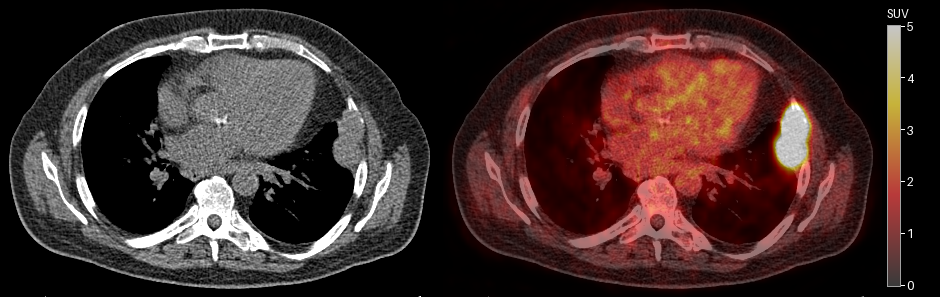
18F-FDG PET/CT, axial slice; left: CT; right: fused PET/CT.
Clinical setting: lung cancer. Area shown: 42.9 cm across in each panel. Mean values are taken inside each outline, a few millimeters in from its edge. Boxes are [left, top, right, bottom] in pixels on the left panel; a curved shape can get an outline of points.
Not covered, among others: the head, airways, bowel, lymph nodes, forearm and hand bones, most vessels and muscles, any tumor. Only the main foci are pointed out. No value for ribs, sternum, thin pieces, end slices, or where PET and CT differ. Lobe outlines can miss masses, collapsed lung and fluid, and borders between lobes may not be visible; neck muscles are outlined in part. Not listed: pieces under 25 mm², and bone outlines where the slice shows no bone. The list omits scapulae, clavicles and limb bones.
Chest.
[{"structure": "lower lobe of the left lung", "location": "[249, 156, 353, 243]", "uptake": "mean SUV 0.7"}, {"structure": "lower lobe of the right lung", "location": "[81, 131, 193, 232]", "uptake": "mean SUV 0.6"}, {"structure": "middle lobe of the right lung", "location": "[83, 58, 165, 155]", "uptake": "mean SUV 0.6"}, {"structure": "upper lobe of the left lung", "location": "outline 326,124 335,125 329,140 330,156 339,169 350,173 351,181 344,178 329,180 314,172 300,158 283,157 307,145", "uptake": "mean SUV 0.6"}, {"structure": "upper lobe of the right lung", "location": "[111, 62, 139, 78]"}, {"structure": "heart muscle", "location": "outline 283,61 302,62 311,68 316,81 313,101 304,123 290,141 274,149 254,149 249,141 267,138 291,123 305,97 306,76 297,69 283,69 261,78 237,100 229,97 228,91 254,71", "uptake": "mean SUV 2.0"}, {"structure": "left atrium", "location": "[175, 121, 248, 170]", "uptake": "mean SUV 1.9"}, {"structure": "right atrium", "location": "[158, 78, 193, 124]", "uptake": "mean SUV 1.7"}, {"structure": "left ventricle", "location": "[223, 70, 305, 140]", "uptake": "mean SUV 2.2"}, {"structure": "right ventricle", "location": "[186, 55, 279, 92]", "uptake": "mean SUV 1.9"}, {"structure": "aorta", "location": "[232, 170, 259, 195] and [192, 95, 217, 118]", "uptake": "mean SUV 2.0"}, {"structure": "left paraspinal muscles", "location": "[220, 242, 260, 266]", "uptake": "mean SUV 0.6"}, {"structure": "right paraspinal muscles", "location": "[165, 238, 210, 260]", "uptake": "mean SUV 0.9"}, {"structure": "sternum", "location": "[208, 33, 246, 50]"}, {"structure": "vertebrae (parts of two levels)", "location": "[176, 178, 249, 249] and [210, 241, 217, 258]", "uptake": "mean SUV 1.6"}, {"structure": "right ribs", "location": "outline 148,48 157,48 157,52 137,58 115,70 108,77 104,77 115,65 127,61 132,56 and [74, 107, 85, 146] and [77, 178, 96, 218] and outline 193,205 197,214 195,221 171,237 146,246 129,243 164,230 182,218"}, {"structure": "left ribs", "location": "[297, 45, 330, 72] and [349, 99, 359, 131] and [354, 164, 365, 197] and outline 236,211 241,219 264,239 269,245 269,250 251,249 249,236 238,229 232,221 and outline 348,216 342,231 319,251 302,258 283,255 307,252 315,242"}]
Increased uptake in the chest, left of the midline, next to the upper lobe of the left lung covers [330, 103, 368, 170] (peak above the display maximum of SUV 5).